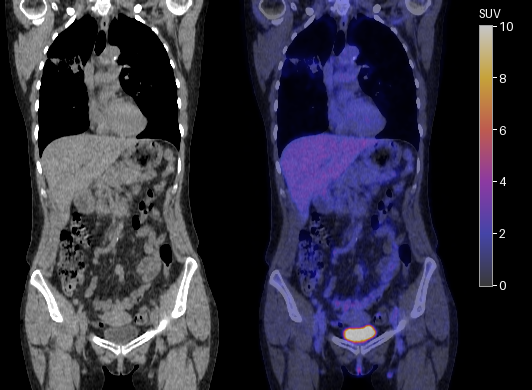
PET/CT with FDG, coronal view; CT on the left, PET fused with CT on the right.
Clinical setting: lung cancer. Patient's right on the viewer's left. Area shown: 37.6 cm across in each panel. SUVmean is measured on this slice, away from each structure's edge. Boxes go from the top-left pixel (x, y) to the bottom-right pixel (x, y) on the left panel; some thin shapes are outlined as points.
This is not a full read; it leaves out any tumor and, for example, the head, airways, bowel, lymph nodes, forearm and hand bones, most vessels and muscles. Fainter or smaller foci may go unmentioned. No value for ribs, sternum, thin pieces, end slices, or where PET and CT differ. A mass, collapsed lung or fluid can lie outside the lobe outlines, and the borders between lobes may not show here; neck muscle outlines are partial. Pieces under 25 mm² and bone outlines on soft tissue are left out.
The plane lies in the middle of the trunk.
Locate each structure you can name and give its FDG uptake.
[{"structure": "bladder", "location": "(104, 325) to (137, 344)", "uptake": "peak above the display maximum of SUV 10"}, {"structure": "liver", "location": "(42, 135) to (137, 228)", "uptake": "mean SUV 2.6"}, {"structure": "lower lobe of the left lung", "location": "(137, 114) to (179, 148)", "uptake": "mean SUV 0.3"}, {"structure": "lower lobe of the right lung", "location": "(38, 94) to (87, 155)", "uptake": "mean SUV 0.3"}, {"structure": "middle lobe of the right lung", "location": "(39, 77) to (87, 102)", "uptake": "mean SUV 0.3"}, {"structure": "upper lobe of the left lung", "location": "(109, 16) to (177, 125)", "uptake": "mean SUV 0.3"}, {"structure": "upper lobe of the right lung", "location": "(41, 17) to (95, 81)", "uptake": "mean SUV 0.5"}, {"structure": "pancreas", "location": "(96, 164) to (137, 193)", "uptake": "mean SUV 1.7"}, {"structure": "stomach with its contents", "location": "(124, 140) to (161, 170) and (76, 196) to (92, 211) and (129, 177) to (139, 193)", "uptake": "mean SUV 1.2"}, {"structure": "heart muscle", "location": "outline (125, 100) (135, 103) (145, 115) (147, 125) (140, 134) (119, 134) (115, 132) (109, 123) (109, 117) (111, 117) (118, 128) (129, 133) (138, 131) (142, 127) (140, 115) (133, 107) (125, 104) (123, 102)", "uptake": "mean SUV 1.5"}, {"structure": "left atrium", "location": "(98, 91) to (121, 114)"}, {"structure": "right atrium", "location": "(87, 100) to (106, 128)", "uptake": "mean SUV 1.8"}, {"structure": "left ventricle", "location": "(111, 103) to (141, 132)", "uptake": "mean SUV 1.9"}, {"structure": "right ventricle", "location": "(101, 122) to (113, 130)"}, {"structure": "aorta", "location": "(99, 47) to (119, 65) and (119, 210) to (123, 216)", "uptake": "mean SUV 2.0"}, {"structure": "left external iliac artery", "location": "(154, 306) to (158, 310)"}, {"structure": "left femoral artery", "location": "(160, 339) to (162, 344)"}, {"structure": "right common iliac artery", "location": "outline (117, 229) (118, 235) (116, 242) (108, 251) (104, 253) (104, 248) (109, 244)"}, {"structure": "right femoral artery", "location": "(76, 341) to (80, 351)"}, {"structure": "right external iliac or femoral artery", "location": "(78, 308) to (81, 317)"}, {"structure": "left external iliac or femoral vein", "location": "(150, 310) to (157, 326)"}, {"structure": "left femoral vein", "location": "(156, 338) to (159, 344)"}, {"structure": "right external iliac or femoral vein", "location": "(79, 315) to (86, 345)"}, {"structure": "pulmonary artery", "location": "(94, 66) to (119, 83)", "uptake": "mean SUV 2.1"}, {"structure": "left gluteus medius", "location": "(192, 275) to (207, 324)", "uptake": "mean SUV 0.7"}, {"structure": "right gluteus medius", "location": "(26, 296) to (39, 337)", "uptake": "mean SUV 0.7"}, {"structure": "left gluteus minimus", "location": "(186, 283) to (195, 328)", "uptake": "mean SUV 0.7"}, {"structure": "right gluteus minimus", "location": "(37, 292) to (48, 324)", "uptake": "mean SUV 0.7"}, {"structure": "left iliopsoas muscle", "location": "(157, 271) to (183, 344)", "uptake": "mean SUV 0.7"}, {"structure": "right iliopsoas muscle", "location": "(49, 287) to (77, 351)", "uptake": "mean SUV 0.8"}, {"structure": "left iliac bone", "location": "outline (187, 257) (193, 259) (196, 268) (188, 282) (185, 309) (180, 316) (173, 317) (172, 311) (183, 281)", "uptake": "mean SUV 1.3"}, {"structure": "left acetabulum and pubis", "location": "outline (162, 320) (165, 322) (163, 330) (154, 333) (141, 344) (122, 354) (121, 346) (126, 345) (132, 339) (139, 338) (146, 332) (155, 331)", "uptake": "mean SUV 1.4"}, {"structure": "right iliac bone", "location": "outline (35, 269) (38, 269) (45, 286) (50, 292) (61, 321) (52, 319) (45, 297) (36, 286) (31, 284) (31, 276)", "uptake": "mean SUV 1.3"}, {"structure": "right pubis", "location": "(93, 338) to (119, 354)", "uptake": "mean SUV 1.3"}, {"structure": "left clavicle", "location": "(134, 5) to (140, 13)"}, {"structure": "right clavicle", "location": "(67, 9) to (73, 15)"}, {"structure": "left humerus", "location": "(166, 0) to (190, 15)", "uptake": "mean SUV 0.5"}, {"structure": "right humerus", "location": "(20, 0) to (45, 20)", "uptake": "mean SUV 0.2"}, {"structure": "right scapula", "location": "(32, 17) to (43, 25) and (52, 3) to (55, 9)"}, {"structure": "vertebrae (parts of two levels)", "location": "(96, 0) to (108, 4) and (95, 5) to (109, 15)"}, {"structure": "right ribs", "location": "(65, 16) to (73, 27) and (52, 33) to (56, 39) and (44, 47) to (47, 53) and (39, 63) to (42, 69) and (37, 82) to (39, 90) and (35, 101) to (37, 111) and (35, 126) to (37, 139) and (37, 163) to (40, 172)"}, {"structure": "left ribs", "location": "(134, 12) to (143, 23) and (152, 28) to (156, 34) and (164, 45) to (167, 51) and (170, 61) to (174, 67) and (175, 80) to (178, 86) and (177, 98) to (180, 107) and (179, 126) to (182, 135) and (178, 161) to (179, 172)"}]